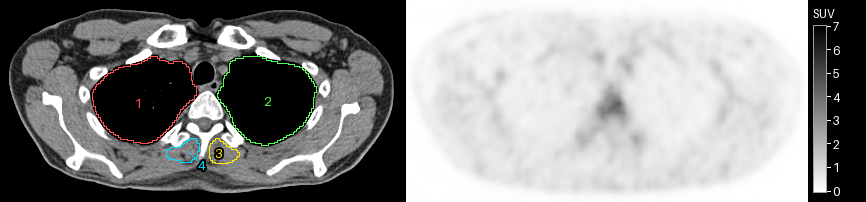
FDG PET/CT, axial slice; CT on the left, PET in inverted gray scale on the right.
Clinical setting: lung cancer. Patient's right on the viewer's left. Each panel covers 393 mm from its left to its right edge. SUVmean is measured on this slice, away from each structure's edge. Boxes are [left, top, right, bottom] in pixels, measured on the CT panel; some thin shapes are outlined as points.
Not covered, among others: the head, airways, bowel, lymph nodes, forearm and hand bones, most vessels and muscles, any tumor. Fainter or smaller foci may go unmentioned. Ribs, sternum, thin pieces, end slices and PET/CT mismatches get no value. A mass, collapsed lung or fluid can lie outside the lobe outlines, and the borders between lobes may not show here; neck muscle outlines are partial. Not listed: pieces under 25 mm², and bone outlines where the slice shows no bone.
The slice passes through the chest.
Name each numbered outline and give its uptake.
1: right upper lobe, SUVmean 0.6
2: left upper lobe, SUVmean 0.5
3: left deep back muscles, SUVmean 1.1
4: right deep back muscles, SUVmean 0.9
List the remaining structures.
Left clavicle: [219, 27, 256, 48]; SUVmean 0.9
Right clavicle: [146, 25, 185, 46]; SUVmean 0.8
Left scapula: outline 352,103 358,105 358,110 343,118 338,136 324,151 323,173 317,175 308,160 292,161 269,173 284,159 322,149 338,130 342,106; SUVmean 1.1
Right scapula: outline 44,92 61,99 64,125 76,141 88,152 102,155 112,162 120,176 96,158 85,158 77,168 67,163 74,153 74,145 60,124 57,110 43,102; SUVmean 1.0
Vertebrae (parts of two levels): [189, 92, 222, 119] and [187, 124, 197, 128] and [213, 124, 222, 129] and [189, 129, 219, 156] and [172, 132, 188, 146] and [223, 133, 236, 146]; SUVmean 3.4
Right ribs: [126, 50, 149, 63] and [90, 67, 106, 79] and [80, 87, 88, 102] and [87, 113, 106, 137] and [161, 123, 180, 143]
Left ribs: [257, 49, 279, 60] and [303, 63, 317, 74] and [320, 81, 328, 95] and [307, 107, 320, 128] and [226, 121, 243, 143]